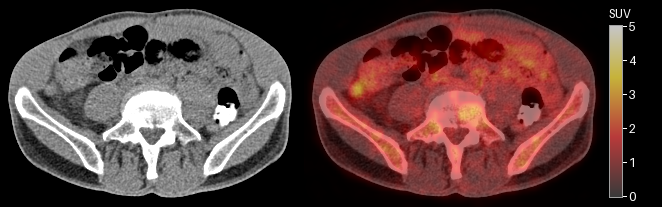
PET/CT with FDG, axial view; CT on the left, PET fused with CT on the right.
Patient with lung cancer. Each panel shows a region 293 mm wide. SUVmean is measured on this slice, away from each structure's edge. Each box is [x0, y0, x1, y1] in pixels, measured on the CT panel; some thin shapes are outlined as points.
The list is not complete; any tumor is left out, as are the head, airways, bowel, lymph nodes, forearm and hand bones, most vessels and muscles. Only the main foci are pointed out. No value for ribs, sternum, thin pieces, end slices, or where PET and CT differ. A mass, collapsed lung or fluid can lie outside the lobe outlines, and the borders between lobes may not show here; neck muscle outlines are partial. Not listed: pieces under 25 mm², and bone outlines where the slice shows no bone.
Lower abdomen, at the iliac crests.
| Structure | Location | Uptake |
|---|---|---|
| left iliac artery | [162, 76, 172, 82] | - |
| left common iliac vein | [145, 79, 161, 88] | - |
| right common iliac vein | [124, 83, 130, 88] | - |
| left deep back muscles | [159, 151, 199, 193] | SUVmean about 0.9 |
| right deep back muscles | [105, 148, 144, 192] | SUVmean about 0.8 |
| left gluteus medius | [230, 122, 273, 164] | SUVmean about 0.7 |
| right gluteus medius | outline 28,122 49,129 69,143 78,156 78,162 68,161 40,141 28,128 | SUVmean about 0.7 |
| left psoas | [177, 80, 213, 122] | SUVmean about 1.2 |
| left iliacus | [216, 106, 255, 139] | - |
| right psoas | [84, 82, 119, 119] | SUVmean about 1.2 |
| right iliacus | [43, 105, 86, 132] | - |
| left ilium | outline 275,81 279,81 285,90 280,114 244,138 219,172 204,175 204,164 215,145 233,135 257,114 | SUVmean about 1.8 |
| right ilium | outline 22,85 46,115 94,145 102,162 101,175 89,170 64,138 20,115 16,93 | SUVmean about 1.9 |
| vertebra | outline 149,92 174,96 179,101 180,117 199,135 199,138 188,141 175,135 173,143 161,146 157,151 154,178 146,175 148,162 137,141 103,138 106,131 122,120 129,99 | SUVmean about 2.0 |